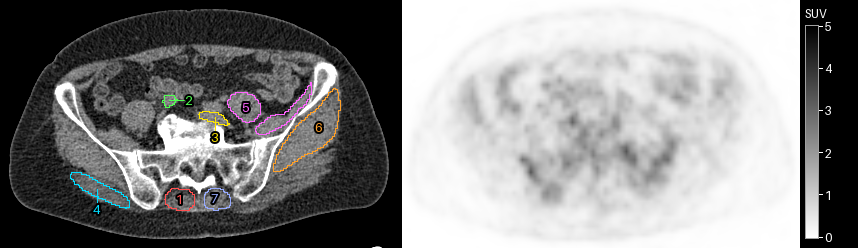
FDG PET/CT, transverse slice; CT on the left, PET in inverted gray scale on the right.
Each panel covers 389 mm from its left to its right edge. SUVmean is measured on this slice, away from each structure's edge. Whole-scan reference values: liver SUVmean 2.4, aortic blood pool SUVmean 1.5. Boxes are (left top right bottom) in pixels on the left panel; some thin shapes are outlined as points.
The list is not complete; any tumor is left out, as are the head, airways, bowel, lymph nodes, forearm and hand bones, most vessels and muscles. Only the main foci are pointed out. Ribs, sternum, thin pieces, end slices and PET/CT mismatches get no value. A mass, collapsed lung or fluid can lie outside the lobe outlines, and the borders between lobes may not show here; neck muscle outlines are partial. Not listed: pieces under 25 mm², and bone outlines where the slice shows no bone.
Pelvis.
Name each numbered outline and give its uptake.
1: right paraspinal muscles, mean SUV 0.7
2: right iliac artery
3: left iliac vein
4: right gluteus maximus, mean SUV 0.4
5: left psoas and iliacus, mean SUV 0.9
6: left gluteus medius, mean SUV 0.7
7: left paraspinal muscles, mean SUV 0.7
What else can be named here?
Left iliac artery: (204 102 224 111)
Right iliac vein: (158 111 164 119)
Left gluteus maximus: outline 322,154 331,155 331,161 320,178 269,204 253,204 276,179; mean SUV 0.5
Right gluteus medius: outline 54,109 58,109 94,148 120,169 123,185 110,184 59,153 54,142; mean SUV 0.6
Right psoas muscle: (122 102 154 131); mean SUV 0.9
Right iliacus muscle: outline 85,117 98,129 117,129 129,135 135,142 134,147 116,147 105,141 87,124; mean SUV 0.8
Left iliac bone: outline 318,62 326,62 334,66 335,71 337,72 334,84 312,107 295,117 291,127 275,148 274,154 272,155 271,167 267,172 267,178 263,187 256,191 254,195 250,196 246,201 236,198 233,195 236,186 247,178 248,171 253,167 253,163 255,162 253,160 255,159 256,140 280,134 290,124 293,117 307,104 310,95 312,94 313,83 315,82 315,66; mean SUV 1.6
Right iliac bone: outline 64,82 72,83 78,113 105,145 119,151 135,151 141,173 149,177 160,191 160,199 154,208 144,208 133,201 118,162 65,113 56,98 56,86; mean SUV 1.7
Sacrum: (138 132 254 193); mean SUV 1.8
Vertebra: (167 114 200 131)